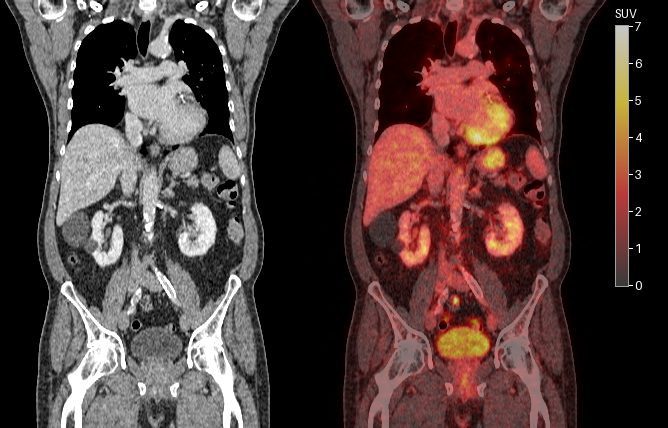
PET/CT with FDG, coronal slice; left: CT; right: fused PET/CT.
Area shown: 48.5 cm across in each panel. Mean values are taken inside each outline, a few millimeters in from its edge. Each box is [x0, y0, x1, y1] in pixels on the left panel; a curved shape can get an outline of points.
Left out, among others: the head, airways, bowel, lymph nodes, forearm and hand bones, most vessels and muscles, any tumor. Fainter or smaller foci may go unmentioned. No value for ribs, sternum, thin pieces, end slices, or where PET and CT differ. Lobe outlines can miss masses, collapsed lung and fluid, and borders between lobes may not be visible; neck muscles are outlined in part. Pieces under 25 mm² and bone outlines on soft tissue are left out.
The plane lies in the middle of the trunk.
[{"structure": "left adrenal gland", "location": "[164, 176, 177, 196]"}, {"structure": "urinary bladder", "location": "[131, 329, 181, 358]", "uptake": "peak SUV 5.5 in this picture"}, {"structure": "left kidney", "location": "[178, 203, 215, 256]", "uptake": "SUVmean 3.5, above the liver"}, {"structure": "right kidney", "location": "[84, 210, 122, 266]", "uptake": "SUVmean 2.8, similar to the liver"}, {"structure": "liver", "location": "[56, 124, 126, 224] and [134, 156, 141, 168]", "uptake": "SUVmean 2.7"}, {"structure": "left lower lobe", "location": "[201, 94, 231, 138] and [173, 145, 176, 147]", "uptake": "SUVmean 0.4, well below the liver"}, {"structure": "right lower lobe", "location": "[68, 90, 123, 138]", "uptake": "SUVmean 0.5, well below the liver"}, {"structure": "right middle lobe", "location": "[71, 83, 119, 98]", "uptake": "SUVmean 0.6, well below the liver"}, {"structure": "left upper lobe", "location": "[169, 21, 226, 104]", "uptake": "SUVmean 0.6, well below the liver"}, {"structure": "right upper lobe", "location": "[73, 21, 135, 85]", "uptake": "SUVmean 0.5, well below the liver"}, {"structure": "pancreas", "location": "[186, 176, 198, 187]", "uptake": "SUVmean 1.6, below the liver"}, {"structure": "spleen", "location": "[218, 145, 238, 177]", "uptake": "SUVmean 2.2, below the liver"}, {"structure": "stomach", "location": "[168, 146, 196, 172]", "uptake": "SUVmean 3.8, above the liver"}, {"structure": "myocardium", "location": "outline 186,96 194,99 201,107 205,116 203,127 191,138 171,142 162,136 160,128 165,128 168,131 183,131 191,125 194,116 189,110 180,106 181,99", "uptake": "SUVmean 4.3, above the liver"}, {"structure": "left atrium", "location": "[129, 84, 177, 125]", "uptake": "SUVmean 2.4, similar to the liver"}, {"structure": "right atrium", "location": "[126, 115, 139, 127]", "uptake": "SUVmean 2.2, below the liver"}, {"structure": "left ventricle", "location": "[162, 105, 193, 130]", "uptake": "SUVmean 3.5, above the liver"}, {"structure": "aorta", "location": "[142, 167, 157, 230] and [150, 41, 170, 55]", "uptake": "SUVmean 2.3, similar to the liver"}, {"structure": "left iliac artery", "location": "outline 154,268 157,268 168,280 179,305 168,296", "uptake": "SUVmean 1.7, below the liver"}, {"structure": "right iliac artery", "location": "[127, 287, 141, 312]"}, {"structure": "left iliac vein", "location": "[141, 272, 161, 292] and [180, 313, 188, 329]", "uptake": "SUVmean 2.1, below the liver"}, {"structure": "right common iliac vein", "location": "[128, 274, 141, 292]", "uptake": "SUVmean 1.8, below the liver"}, {"structure": "right iliac vein", "location": "[119, 310, 128, 329]", "uptake": "SUVmean 1.6, below the liver"}, {"structure": "inferior vena cava", "location": "[120, 116, 142, 194] and [131, 250, 142, 271]", "uptake": "SUVmean 2.0, below the liver"}, {"structure": "portal and splenic vein", "location": "[181, 173, 189, 177]"}, {"structure": "pulmonary artery", "location": "[117, 60, 175, 83]", "uptake": "SUVmean 2.1, below the liver"}, {"structure": "left gluteus medius", "location": "[235, 289, 252, 356]", "uptake": "SUVmean 0.7"}, {"structure": "right gluteus medius", "location": "[50, 302, 69, 363]", "uptake": "SUVmean 0.8"}, {"structure": "left gluteus minimus", "location": "[223, 302, 238, 358]", "uptake": "SUVmean 0.8"}, {"structure": "right gluteus minimus", "location": "[68, 302, 83, 354]", "uptake": "SUVmean 0.9"}, {"structure": "left iliopsoas", "location": "outline 168,261 176,263 178,267 186,272 196,289 200,308 211,298 213,300 218,297 226,283 226,292 222,301 198,326 192,326 181,307 174,285 168,275", "uptake": "SUVmean 0.8"}, {"structure": "right iliopsoas", "location": "outline 122,263 126,263 127,267 125,296 121,309 116,315 114,328 107,329 82,305 79,297 83,298 87,304 100,310 103,307 107,285 115,270 121,267", "uptake": "SUVmean 0.7"}, {"structure": "left ilium and acetabulum", "location": "outline 230,274 235,274 240,284 224,310 219,332 222,343 220,346 210,343 200,346 191,355 191,367 188,367 187,351 192,332 202,325 223,301 227,292", "uptake": "SUVmean 0.9"}, {"structure": "left inferior pubic (ischiopubic) ramus", "location": "[170, 383, 177, 397]"}, {"structure": "right ilium and acetabulum", "location": "outline 64,282 71,283 72,290 81,305 98,321 100,326 104,329 112,330 121,340 125,364 123,369 119,357 115,358 115,355 107,348 90,348 87,346 89,336 87,335 82,315 75,304 61,292 61,285", "uptake": "SUVmean 0.9"}, {"structure": "right inferior pubic (ischiopubic) ramus", "location": "[137, 383, 145, 395]"}, {"structure": "left clavicle", "location": "[196, 2, 206, 10]"}, {"structure": "right clavicle", "location": "[90, 0, 100, 12]"}, {"structure": "left femur", "location": "[193, 342, 242, 427]", "uptake": "SUVmean 0.7"}, {"structure": "right femur", "location": "[60, 345, 116, 427]", "uptake": "SUVmean 0.6"}, {"structure": "left humerus", "location": "[232, 0, 261, 20]", "uptake": "SUVmean 0.4"}, {"structure": "right humerus", "location": "[37, 0, 66, 18]", "uptake": "SUVmean 0.4"}, {"structure": "right scapula", "location": "[77, 0, 85, 8] and [56, 19, 60, 22]"}, {"structure": "vertebra", "location": "[139, 0, 155, 8]", "uptake": "SUVmean 1.2"}, {"structure": "right ribs", "location": "[103, 17, 112, 23] and [84, 26, 93, 33] and [75, 41, 80, 50] and [70, 62, 74, 70] and [68, 81, 72, 87] and [68, 99, 71, 108] and [67, 122, 70, 130] and [60, 145, 64, 153] and [56, 171, 58, 179]"}, {"structure": "left ribs", "location": "[184, 19, 194, 23] and [205, 30, 213, 37] and [219, 47, 224, 53] and [223, 64, 226, 72] and [225, 83, 229, 91] and [228, 101, 232, 112] and [230, 120, 233, 130] and [237, 146, 240, 157] and [241, 175, 243, 183]"}]
On PET there is increased uptake at [182, 242, 191, 247], [196, 246, 200, 249] and [199, 222, 210, 226], in or next to the left kidney (brightest of these: peak SUV 5.1 in this picture). Increased uptake in or close to the right kidney lies at [115, 246, 118, 252]; peak SUV 4.8 in this picture.
There is increased uptake outside the named organs at [146, 298, 150, 303] (peak SUV 6.4 in this picture). Uptake is also increased at [165, 319, 169, 324] (peak SUV 4.9 in this picture).